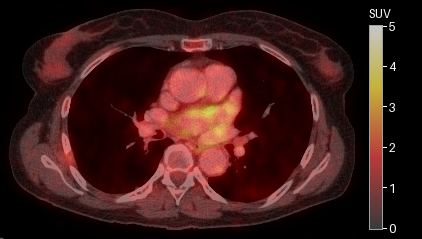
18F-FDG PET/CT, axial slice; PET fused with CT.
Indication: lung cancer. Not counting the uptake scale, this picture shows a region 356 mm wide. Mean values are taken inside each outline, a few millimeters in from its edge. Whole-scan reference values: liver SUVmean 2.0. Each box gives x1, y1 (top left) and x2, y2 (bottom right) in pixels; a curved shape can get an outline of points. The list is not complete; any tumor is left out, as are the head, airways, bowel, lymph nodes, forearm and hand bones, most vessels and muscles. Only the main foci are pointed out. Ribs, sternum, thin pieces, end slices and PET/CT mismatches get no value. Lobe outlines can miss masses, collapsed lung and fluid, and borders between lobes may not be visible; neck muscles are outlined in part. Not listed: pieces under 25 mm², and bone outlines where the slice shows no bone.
Thoracic level.
[{"structure": "left lower lobe", "location": "x1=209 y1=151 x2=290 y2=201", "uptake": "SUVmean about 0.7, well below the liver"}, {"structure": "right lower lobe", "location": "x1=68 y1=116 x2=171 y2=192", "uptake": "SUVmean about 0.5, well below the liver"}, {"structure": "right middle lobe", "location": "x1=69 y1=68 x2=161 y2=129", "uptake": "SUVmean about 0.5, well below the liver"}, {"structure": "left upper lobe", "location": "x1=206 y1=47 x2=311 y2=170", "uptake": "SUVmean about 0.5, well below the liver"}, {"structure": "right upper lobe", "location": "x1=95 y1=47 x2=188 y2=79", "uptake": "SUVmean about 0.4, well below the liver"}, {"structure": "left atrium", "location": "x1=179 y1=110 x2=224 y2=133"}, {"structure": "aorta", "location": "x1=169 y1=70 x2=202 y2=101 and x1=199 y1=148 x2=225 y2=175", "uptake": "SUVmean about 1.6, below the liver"}, {"structure": "main pulmonary artery", "location": "x1=203 y1=65 x2=233 y2=96", "uptake": "SUVmean about 1.6, below the liver"}, {"structure": "pulmonary artery", "location": "x1=239 y1=147 x2=244 y2=155"}, {"structure": "left deep back muscles", "location": "x1=182 y1=193 x2=218 y2=213", "uptake": "SUVmean about 0.8"}, {"structure": "right deep back muscles", "location": "x1=143 y1=190 x2=173 y2=212", "uptake": "SUVmean about 0.9"}, {"structure": "left scapula", "location": "x1=295 y1=156 x2=328 y2=191"}, {"structure": "right scapula", "location": "x1=41 y1=155 x2=81 y2=193"}, {"structure": "sternum", "location": "x1=182 y1=39 x2=210 y2=51"}, {"structure": "vertebrae (parts of two levels)", "location": "x1=165 y1=145 x2=191 y2=164 and x1=162 y1=167 x2=193 y2=186 and x1=169 y1=190 x2=184 y2=204"}, {"structure": "right ribs", "location": "x1=82 y1=50 x2=113 y2=76 and x1=62 y1=96 x2=70 y2=115 and x1=62 y1=133 x2=68 y2=152 and outline 159,166 162,174 146,195 133,200 115,201 117,197 138,190 151,178 and x1=71 y1=167 x2=85 y2=189"}, {"structure": "left ribs", "location": "x1=260 y1=45 x2=288 y2=64 and x1=311 y1=93 x2=318 y2=118 and x1=302 y1=144 x2=313 y2=166 and x1=194 y1=169 x2=225 y2=203 and x1=263 y1=181 x2=291 y2=206"}]